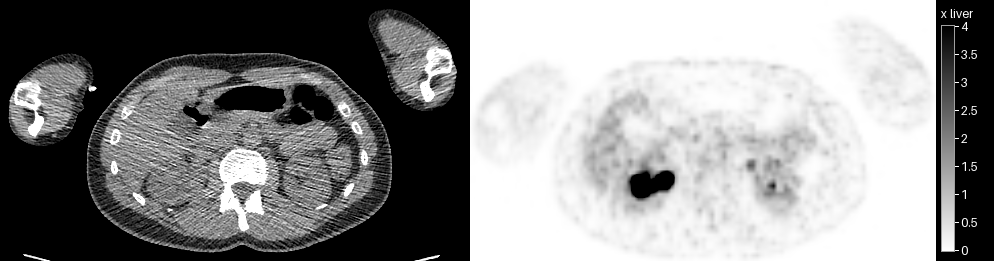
FDG PET/CT, axial view; left: CT; right: PET, darker meaning more uptake.
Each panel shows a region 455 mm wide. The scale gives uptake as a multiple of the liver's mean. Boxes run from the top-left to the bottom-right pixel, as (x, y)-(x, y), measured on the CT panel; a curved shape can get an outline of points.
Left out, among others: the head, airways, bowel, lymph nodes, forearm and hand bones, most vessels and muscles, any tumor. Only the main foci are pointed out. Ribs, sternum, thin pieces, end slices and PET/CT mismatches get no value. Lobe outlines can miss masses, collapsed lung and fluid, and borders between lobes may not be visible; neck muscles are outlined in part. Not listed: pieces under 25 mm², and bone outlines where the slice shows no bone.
Abdominal level.
The gallbladder is at (178, 126)-(185, 131). Left kidney (284, 156)-(331, 206): mean uptake 1.2 times the liver's. Right kidney, (148, 160)-(205, 205), above 4 times the liver's mean, the top of the scale. Liver (117, 81)-(234, 191): here 0.8 times the whole liver's mean. Pancreas, (205, 112)-(247, 137) and (266, 120)-(274, 126), mean uptake 0.5 times the liver's. The stomach is at (197, 84)-(291, 116), mean uptake 0.1 times the liver's. The aorta is at (243, 130)-(262, 146), mean uptake 1.0 times the liver's. Inferior vena cava at (211, 135)-(231, 148). The left deep back muscles are at (251, 204)-(310, 238), mean uptake 0.2 times the liver's. The right deep back muscles are at (174, 204)-(236, 237), mean uptake 0.2 times the liver's. Left psoas: (270, 164)-(276, 190). Right psoas: (208, 165)-(218, 189). Left humerus, (420, 47)-(451, 101), mean uptake 0.4 times the liver's. Right humerus, (14, 82)-(43, 135), mean uptake 0.3 times the liver's. Vertebrae (parts of two levels) (219, 148)-(266, 210) and (251, 191)-(263, 214) and (227, 198)-(247, 229) and (245, 199)-(253, 212): mean uptake 0.8 times the liver's. The right ribs are at (122, 108)-(129, 117) and (110, 130)-(119, 143) and (111, 161)-(116, 173) and (133, 193)-(144, 203). Left ribs at (339, 104)-(349, 115) and (353, 122)-(361, 133) and (362, 151)-(367, 164) and (345, 184)-(353, 195).
On PET there is increased uptake at (298, 181)-(305, 194), in or next to the left kidney (peak uptake 3.7 times the liver's mean). Increased uptake in or close to the right kidney lies at (157, 165)-(204, 200); peak above 4 times the liver's mean, the top of the scale.
There is increased uptake at (278, 161)-(283, 168) (peak uptake 2.6 times the liver's mean).